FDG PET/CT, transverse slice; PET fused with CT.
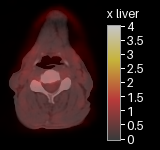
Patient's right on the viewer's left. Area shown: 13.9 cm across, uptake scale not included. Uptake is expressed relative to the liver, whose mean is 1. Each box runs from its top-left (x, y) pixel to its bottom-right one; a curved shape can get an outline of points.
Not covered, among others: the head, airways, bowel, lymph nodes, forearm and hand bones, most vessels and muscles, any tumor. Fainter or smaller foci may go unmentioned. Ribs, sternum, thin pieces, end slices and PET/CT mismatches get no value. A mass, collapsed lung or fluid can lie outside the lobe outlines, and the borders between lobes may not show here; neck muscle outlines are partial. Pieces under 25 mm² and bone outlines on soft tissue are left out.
Middle of the neck.
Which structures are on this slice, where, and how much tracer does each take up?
| Structure | Location |
|---|---|
| cervical vertebrae (parts of two levels) | (44, 70) to (56, 82) and (56, 73) to (59, 79) and (41, 75) to (46, 82) and (61, 78) to (69, 86) and (31, 80) to (47, 93) and (46, 86) to (68, 102) |